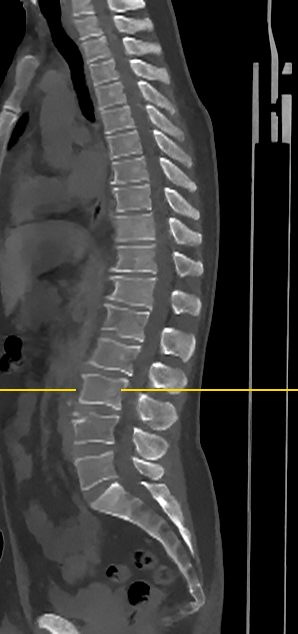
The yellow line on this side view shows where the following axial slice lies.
The line runs through the body of L3.
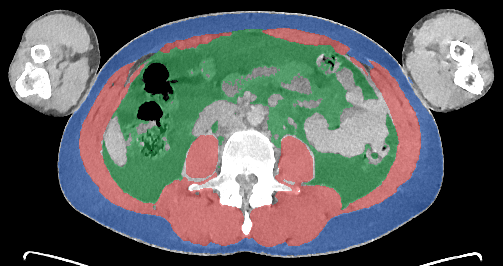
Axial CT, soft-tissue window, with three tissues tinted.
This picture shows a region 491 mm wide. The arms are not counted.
Body composition at L3:
Red: skeletal muscle, 182 cm²
Blue: subcutaneous fat, 168 cm²
Green: visceral fat, 206 cm²